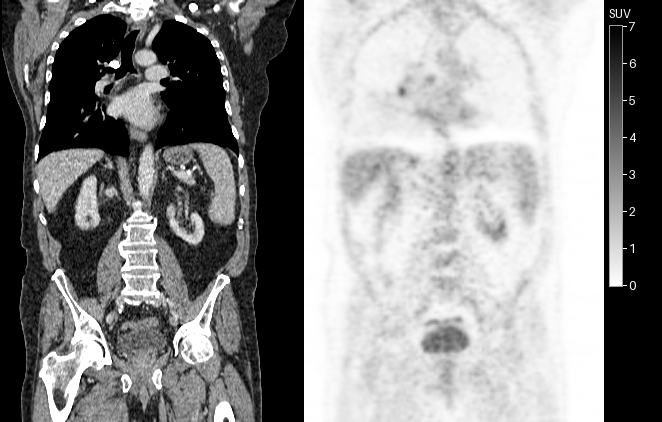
[18F]FDG PET/CT, coronal view; CT on the left, PET in inverted gray scale on the right.
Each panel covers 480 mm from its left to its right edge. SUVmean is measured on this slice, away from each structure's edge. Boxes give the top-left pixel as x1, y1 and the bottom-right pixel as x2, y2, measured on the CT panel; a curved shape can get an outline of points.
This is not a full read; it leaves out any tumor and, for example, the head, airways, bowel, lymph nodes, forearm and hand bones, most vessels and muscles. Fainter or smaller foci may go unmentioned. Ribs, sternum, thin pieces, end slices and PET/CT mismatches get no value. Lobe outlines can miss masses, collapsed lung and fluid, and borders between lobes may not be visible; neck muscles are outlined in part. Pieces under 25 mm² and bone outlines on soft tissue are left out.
The plane lies in the middle of the trunk.
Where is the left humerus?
At x1=230 y1=0 x2=242 y2=12.
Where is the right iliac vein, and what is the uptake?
At x1=115 y1=294 x2=123 y2=307 and x1=106 y1=311 x2=114 y2=323; SUVmean 1.2, below the liver.
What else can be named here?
Right femur: x1=40 y1=339 x2=101 y2=421; SUVmean 0.8
Left iliopsoas: outline 161,240 165,242 175,257 186,287 188,300 192,300 200,294 211,279 215,278 209,297 195,316 187,322 181,322 176,309 163,288 159,255 157,254 and x1=204 y1=351 x2=220 y2=380; SUVmean 0.8
Left gluteus medius: x1=223 y1=287 x2=238 y2=333; SUVmean 0.8
Pulmonary artery: x1=145 y1=66 x2=168 y2=82 and x1=98 y1=81 x2=108 y2=87; SUVmean 1.7, below the liver
Left upper lobe: x1=152 y1=21 x2=222 y2=104; SUVmean 0.4, well below the liver
Left femur: x1=181 y1=334 x2=212 y2=363 and x1=214 y1=399 x2=234 y2=421; SUVmean 0.8
Pancreas: x1=179 y1=174 x2=195 y2=185; SUVmean 1.5, below the liver
Right scapula: x1=24 y1=66 x2=27 y2=82
Left ribs: x1=176 y1=15 x2=186 y2=22 and x1=197 y1=28 x2=206 y2=35 and x1=211 y1=41 x2=217 y2=46 and x1=216 y1=53 x2=222 y2=59 and x1=220 y1=66 x2=226 y2=76 and x1=223 y1=81 x2=228 y2=91 and x1=225 y1=101 x2=229 y2=113 and x1=232 y1=126 x2=237 y2=138 and x1=238 y1=156 x2=242 y2=168 and x1=240 y1=186 x2=243 y2=194 and x1=238 y1=218 x2=242 y2=228
Stomach: x1=163 y1=146 x2=191 y2=164; SUVmean 1.7, below the liver
Left kidney: x1=166 y1=204 x2=203 y2=245; SUVmean 2.2, similar to the liver
Left ilium and acetabulum: outline 218,274 224,274 229,280 215,294 208,323 209,335 201,335 200,333 190,335 183,342 178,343 177,352 174,355 173,339 177,330 182,324 189,323 199,314 202,306 213,292; SUVmean 1.2
Left inferior pubic (ischiopubic) ramus: x1=153 y1=368 x2=161 y2=389; SUVmean 1.1
Left iliac artery: x1=167 y1=298 x2=176 y2=318
Right gluteus minimus: x1=54 y1=296 x2=74 y2=350; SUVmean 0.8
Right inferior pubic (ischiopubic) ramus: x1=121 y1=375 x2=130 y2=391; SUVmean 1.1
Right lower lobe: x1=38 y1=86 x2=128 y2=158; SUVmean 0.5, well below the liver
Left adrenal gland: x1=161 y1=171 x2=166 y2=181
Liver: x1=37 y1=150 x2=102 y2=211; SUVmean 2.2
Spleen: x1=190 y1=144 x2=234 y2=224; SUVmean 1.8, below the liver
Left scapula: x1=213 y1=6 x2=217 y2=10
Portal and splenic vein: x1=173 y1=171 x2=189 y2=177
Right upper lobe: x1=51 y1=15 x2=126 y2=82; SUVmean 0.4, well below the liver
Right ribs: x1=103 y1=2 x2=121 y2=10 and x1=75 y1=19 x2=84 y2=25 and x1=60 y1=32 x2=67 y2=37 and x1=51 y1=43 x2=58 y2=50 and x1=47 y1=56 x2=52 y2=63 and x1=46 y1=71 x2=50 y2=82 and x1=45 y1=92 x2=48 y2=104 and x1=39 y1=116 x2=45 y2=128 and x1=35 y1=146 x2=37 y2=160 and x1=34 y1=180 x2=37 y2=190 and x1=39 y1=214 x2=45 y2=222
Aorta: x1=138 y1=144 x2=154 y2=196 and x1=135 y1=51 x2=154 y2=65; SUVmean 2.1, similar to the liver
Left lower lobe: x1=155 y1=83 x2=237 y2=155; SUVmean 0.2, well below the liver
Right iliopsoas: outline 116,229 119,229 120,233 117,246 121,259 118,272 119,280 115,287 114,295 106,304 99,318 94,318 80,307 74,299 71,289 80,298 98,297 99,266 110,236; SUVmean 0.8
Right kidney: x1=75 y1=176 x2=99 y2=230; SUVmean 1.7, below the liver
Urinary bladder: x1=117 y1=328 x2=164 y2=352; peak SUV 4.6 in this picture
Right middle lobe: x1=49 y1=79 x2=94 y2=93
Right ilium and acetabulum: outline 57,268 62,270 67,290 73,299 98,324 111,360 109,365 98,367 101,356 92,344 88,342 76,344 73,342 72,338 76,329 74,315 68,300 65,299 57,283 51,278; SUVmean 1.1
Right humerus: x1=46 y1=0 x2=59 y2=3
Right adrenal gland: x1=103 y1=158 x2=111 y2=170
Left clavicle: x1=189 y1=4 x2=196 y2=12
Left atrium: x1=113 y1=88 x2=154 y2=125; SUVmean 1.6, below the liver
Vertebrae (parts of six levels): x1=120 y1=0 x2=157 y2=8 and x1=121 y1=2 x2=125 y2=5 and x1=129 y1=6 x2=146 y2=20 and x1=130 y1=204 x2=148 y2=218 and x1=125 y1=225 x2=154 y2=245 and x1=124 y1=249 x2=156 y2=269 and x1=122 y1=274 x2=158 y2=293; SUVmean 1.8
Left gluteus minimus: x1=213 y1=296 x2=227 y2=342; SUVmean 0.7
Left iliac vein: x1=154 y1=294 x2=163 y2=303
Left external iliac vein: x1=169 y1=315 x2=176 y2=325
Sacrum: x1=132 y1=300 x2=137 y2=303
Right gluteus medius: x1=40 y1=281 x2=61 y2=353; SUVmean 0.8
Right clavicle: x1=88 y1=0 x2=94 y2=1
Increased uptake in or close to the urinary bladder lies at x1=127 y1=334 x2=146 y2=342, x1=129 y1=345 x2=134 y2=350 and x1=152 y1=332 x2=156 y2=340; brightest of these: peak SUV 4.6 in this picture.
A focus of increased uptake lies in the chest, right of the midline, next to the right lower lobe and the right middle lobe, at x1=95 y1=90 x2=100 y2=95; peak SUV 4.0 in this picture.